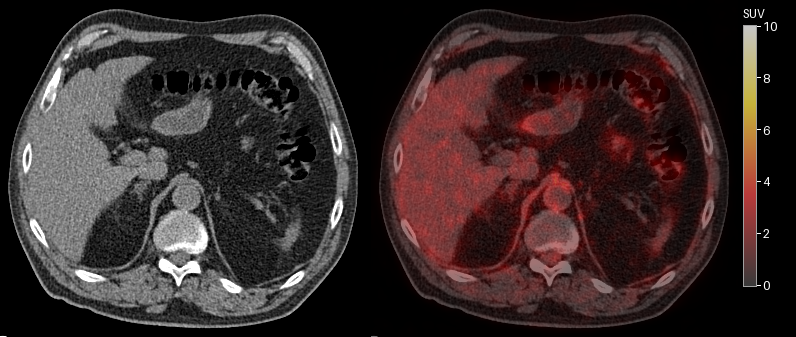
FDG PET/CT, axial view; CT on the left, PET fused with CT on the right.
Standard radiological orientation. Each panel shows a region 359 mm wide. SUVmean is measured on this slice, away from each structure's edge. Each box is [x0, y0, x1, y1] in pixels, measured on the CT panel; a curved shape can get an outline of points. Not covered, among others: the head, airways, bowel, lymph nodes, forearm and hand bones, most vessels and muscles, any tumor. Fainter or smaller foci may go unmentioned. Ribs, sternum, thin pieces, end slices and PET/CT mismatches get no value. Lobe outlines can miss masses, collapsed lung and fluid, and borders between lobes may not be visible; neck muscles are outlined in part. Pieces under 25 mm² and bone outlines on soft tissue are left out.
Abdominal level.
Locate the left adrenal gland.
At [216, 194, 227, 205].
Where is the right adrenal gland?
At [131, 180, 150, 199].
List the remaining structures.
Liver: [29, 56, 167, 259]; SUVmean about 1.9
Stomach: [151, 94, 210, 135]; SUVmean about 1.6, below the liver
Vertebra: outline 201,230 205,231 206,246 200,252 186,252 182,247 173,250 166,249 177,244 196,244 200,240 and [160, 264, 199, 284]
Right ribs: [42, 69, 59, 105] and [23, 143, 30, 172] and [29, 219, 47, 245] and [76, 270, 104, 281]
Left deep back muscles: [183, 277, 256, 312]; SUVmean about 0.8
Spleen: [282, 223, 298, 248]
Inferior vena cava: [139, 165, 162, 179]; SUVmean about 2.0, similar to the liver
Aorta: [173, 183, 199, 208]; SUVmean about 1.9, similar to the liver
Left ribs: [331, 123, 341, 153] and [331, 197, 342, 227] and [282, 271, 304, 287] and [220, 278, 241, 292]
Portal and splenic vein: [122, 149, 147, 164] and [248, 196, 268, 215]; SUVmean about 1.2, below the liver
Right deep back muscles: [100, 271, 170, 304]; SUVmean about 1.0